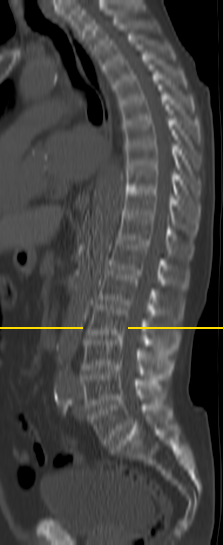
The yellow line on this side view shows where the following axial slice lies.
The line runs through the body of L2.
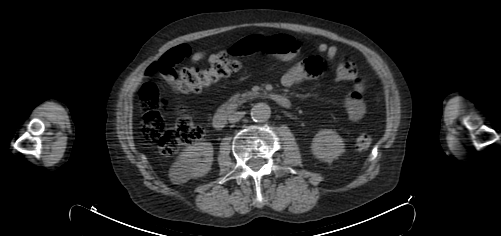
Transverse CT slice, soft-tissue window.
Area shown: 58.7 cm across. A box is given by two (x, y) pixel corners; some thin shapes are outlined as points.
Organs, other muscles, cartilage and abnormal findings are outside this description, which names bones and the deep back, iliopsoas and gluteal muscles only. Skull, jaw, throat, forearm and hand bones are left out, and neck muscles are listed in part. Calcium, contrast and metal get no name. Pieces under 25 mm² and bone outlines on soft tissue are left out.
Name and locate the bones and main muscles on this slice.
| Structure | Location |
|---|---|
| L2 | (220, 126)-(278, 200) |
| left paraspinal muscles | (264, 175)-(315, 210) |
| right paraspinal muscles | (199, 184)-(254, 215) |
| left psoas muscle | (282, 129)-(299, 165) |
| right psoas muscle | (218, 139)-(230, 170) |